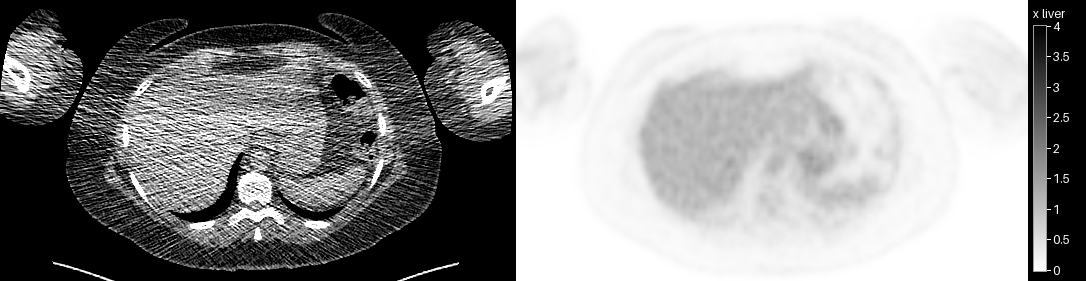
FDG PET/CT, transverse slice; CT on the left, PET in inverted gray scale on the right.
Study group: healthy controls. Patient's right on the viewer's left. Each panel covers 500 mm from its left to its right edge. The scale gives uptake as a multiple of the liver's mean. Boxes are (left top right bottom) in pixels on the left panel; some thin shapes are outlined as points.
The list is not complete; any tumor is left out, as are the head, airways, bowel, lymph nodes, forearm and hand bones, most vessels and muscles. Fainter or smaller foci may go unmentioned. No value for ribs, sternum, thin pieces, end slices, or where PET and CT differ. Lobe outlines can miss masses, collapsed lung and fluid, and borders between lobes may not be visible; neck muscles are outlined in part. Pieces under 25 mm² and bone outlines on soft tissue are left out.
Level of the lung bases and upper abdomen.
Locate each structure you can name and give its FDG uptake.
[{"structure": "liver", "location": "(130 64 304 210)", "uptake": "here 1.1 times the whole liver's mean"}, {"structure": "left lower lobe", "location": "outline 276,188 293,204 307,210 343,207 326,218 305,218 293,212 284,203"}, {"structure": "right lower lobe", "location": "outline 241,151 243,155 238,165 234,193 225,210 205,221 189,221 172,213 188,213 211,204 224,189 230,168"}, {"structure": "spleen", "location": "(284 164 364 206)", "uptake": "mean uptake 0.8 times the liver's"}, {"structure": "stomach", "location": "(279 87 327 173)", "uptake": "mean uptake 1.0 times the liver's"}, {"structure": "aorta", "location": "(250 150 269 169)", "uptake": "mean uptake 1.1 times the liver's"}, {"structure": "inferior vena cava", "location": "(230 134 249 152)", "uptake": "mean uptake 1.0 times the liver's"}, {"structure": "left deep back muscles", "location": "(261 220 307 241)", "uptake": "mean uptake 0.3 times the liver's"}, {"structure": "right deep back muscles", "location": "(208 220 253 242)", "uptake": "mean uptake 0.3 times the liver's"}, {"structure": "left humerus", "location": "(480 76 506 103)", "uptake": "mean uptake 0.2 times the liver's"}, {"structure": "right humerus", "location": "(4 55 30 92)", "uptake": "mean uptake 0.4 times the liver's"}, {"structure": "vertebrae (parts of two levels)", "location": "(238 172 271 202) and (231 208 283 225) and (255 228 260 239)", "uptake": "mean uptake 0.7 times the liver's"}, {"structure": "right ribs", "location": "(137 80 150 94) and (123 126 128 145) and (131 172 146 201) and (191 221 215 228)"}, {"structure": "left ribs", "location": "(355 72 370 87) and (378 114 384 131) and (371 160 382 185) and (303 221 328 227)"}]